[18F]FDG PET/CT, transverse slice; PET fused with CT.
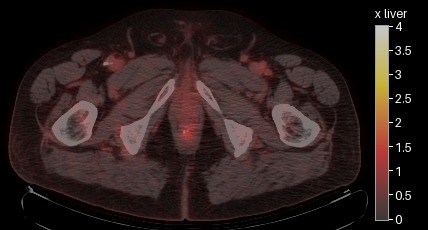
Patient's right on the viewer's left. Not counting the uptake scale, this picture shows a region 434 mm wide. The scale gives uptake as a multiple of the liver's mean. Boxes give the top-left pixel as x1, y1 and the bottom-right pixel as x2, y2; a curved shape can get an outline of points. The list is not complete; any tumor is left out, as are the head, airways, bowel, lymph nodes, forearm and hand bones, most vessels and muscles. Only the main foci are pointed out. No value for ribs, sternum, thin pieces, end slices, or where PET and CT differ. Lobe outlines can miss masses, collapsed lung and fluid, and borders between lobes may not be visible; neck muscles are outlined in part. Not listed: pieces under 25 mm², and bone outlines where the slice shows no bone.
Pelvic level.
On this slice:
- Left gluteus maximus: x1=206 y1=149 x2=327 y2=202; mean uptake 0.2 times the liver's
- Right gluteus maximus: x1=46 y1=150 x2=165 y2=195; mean uptake 0.2 times the liver's
- Left iliopsoas: x1=277 y1=82 x2=292 y2=101; mean uptake 0.2 times the liver's
- Right iliopsoas: x1=79 y1=81 x2=95 y2=100; mean uptake 0.3 times the liver's
- Left ischium: x1=224 y1=119 x2=251 y2=156; mean uptake 0.3 times the liver's
- Left inferior pubic (ischiopubic) ramus: outline 197,81 209,90 218,106 219,112 213,110 199,93 196,88
- Right inferior pubic (ischiopubic) ramus and ischium: outline 170,80 173,80 172,91 150,115 138,148 132,154 121,137 122,127 142,119; mean uptake 0.3 times the liver's
- Left femur: x1=272 y1=104 x2=319 y2=146; mean uptake 0.2 times the liver's
- Right femur: x1=52 y1=101 x2=97 y2=145; mean uptake 0.3 times the liver's